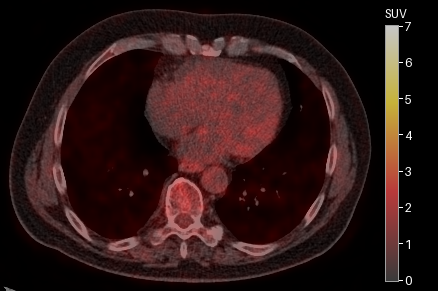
FDG PET/CT, axial view; fused image.
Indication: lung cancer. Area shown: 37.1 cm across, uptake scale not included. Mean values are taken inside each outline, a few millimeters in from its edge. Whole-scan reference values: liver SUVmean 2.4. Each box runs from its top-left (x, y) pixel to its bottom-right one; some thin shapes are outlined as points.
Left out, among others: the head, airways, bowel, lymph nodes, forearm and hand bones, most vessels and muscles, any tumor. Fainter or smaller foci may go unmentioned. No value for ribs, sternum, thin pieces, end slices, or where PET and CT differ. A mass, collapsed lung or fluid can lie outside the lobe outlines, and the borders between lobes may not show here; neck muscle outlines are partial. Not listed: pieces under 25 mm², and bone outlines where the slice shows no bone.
Chest.
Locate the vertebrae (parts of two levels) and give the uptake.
At (151, 178) to (216, 245) and (180, 241) to (185, 256); SUVmean about 1.7.
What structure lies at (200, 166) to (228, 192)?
Aorta, SUVmean about 1.3, below the liver.
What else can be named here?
Right middle lobe: (82, 50) to (159, 111); SUVmean about 0.4, well below the liver
Left ventricle: (208, 80) to (273, 149); SUVmean about 1.3, below the liver
Right atrium: (145, 80) to (204, 137); SUVmean about 1.0, below the liver
Right ventricle: (176, 60) to (255, 112); SUVmean about 1.2, below the liver
Right ribs: (85, 44) to (116, 79) and (54, 107) to (65, 145) and (54, 166) to (65, 192) and (66, 209) to (91, 240) and (109, 237) to (138, 249)
Myocardium: outline (254, 70) (267, 70) (278, 81) (282, 98) (281, 119) (275, 136) (261, 151) (252, 156) (236, 156) (231, 150) (258, 140) (273, 116) (271, 84) (264, 79) (251, 80) (207, 122) (205, 112) (229, 84); SUVmean about 1.3, below the liver
Sternum: (191, 43) to (219, 55)
Left lower lobe: (216, 140) to (329, 242); SUVmean about 0.5, well below the liver
Left upper lobe: (262, 61) to (329, 151); SUVmean about 0.3, well below the liver
Right lower lobe: (62, 89) to (176, 237); SUVmean about 0.5, well below the liver
Left atrium: (179, 126) to (230, 162); SUVmean about 1.1, below the liver
Right deep back muscles: (134, 240) to (178, 262); SUVmean about 0.7
Left deep back muscles: (189, 241) to (236, 263); SUVmean about 0.6
Left ribs: (288, 55) to (301, 68) and (323, 87) to (333, 119) and (325, 146) to (335, 174) and (303, 195) to (322, 226) and (212, 227) to (222, 239) and (232, 242) to (273, 254)